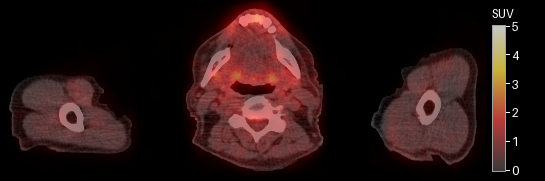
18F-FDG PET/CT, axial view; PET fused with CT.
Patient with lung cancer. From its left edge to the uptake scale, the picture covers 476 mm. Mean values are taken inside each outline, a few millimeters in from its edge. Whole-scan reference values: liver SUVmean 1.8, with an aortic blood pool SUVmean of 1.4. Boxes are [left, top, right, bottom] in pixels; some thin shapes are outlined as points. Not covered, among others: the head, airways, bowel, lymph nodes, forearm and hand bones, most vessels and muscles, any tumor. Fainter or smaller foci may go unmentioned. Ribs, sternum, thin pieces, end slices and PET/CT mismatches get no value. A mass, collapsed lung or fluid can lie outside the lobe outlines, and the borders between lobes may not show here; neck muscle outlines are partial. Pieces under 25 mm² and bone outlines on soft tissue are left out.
Level of the middle cervical spine.
Structures:
- Left humerus: [417, 89, 440, 124]; SUVmean 0.6
- Right humerus: [59, 102, 82, 131]; SUVmean 0.6
- Cervical vertebrae (parts of two levels): [245, 97, 266, 105] and outline 268,103 273,108 281,106 279,117 284,123 281,130 268,130 256,141 243,125 234,127 230,124 230,118 236,114 243,117 254,132 261,131 270,120 245,116 242,108 247,106 251,112 258,112; SUVmean 1.1